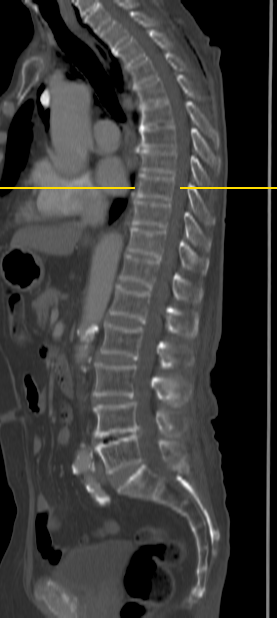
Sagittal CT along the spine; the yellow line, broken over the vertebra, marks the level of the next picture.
The line crosses the T9 vertebral body.
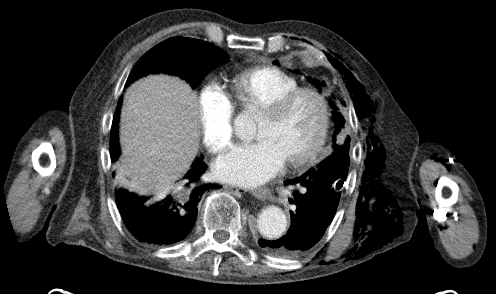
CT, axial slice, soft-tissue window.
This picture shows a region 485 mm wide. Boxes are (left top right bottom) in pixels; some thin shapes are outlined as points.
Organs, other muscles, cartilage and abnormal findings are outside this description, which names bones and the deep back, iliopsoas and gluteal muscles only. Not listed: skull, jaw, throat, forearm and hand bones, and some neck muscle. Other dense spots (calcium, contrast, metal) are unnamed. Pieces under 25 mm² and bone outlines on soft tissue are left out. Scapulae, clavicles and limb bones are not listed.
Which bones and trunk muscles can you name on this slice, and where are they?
[{"structure": "part of T8", "location": "(214 254 220 273)"}, {"structure": "T9", "location": "(186 193 253 264)"}, {"structure": "left rib 5", "location": "(349 107 357 127)"}, {"structure": "left rib 6", "location": "(354 145 360 161)"}, {"structure": "left rib 7", "location": "(345 173 354 193)"}, {"structure": "left rib 8", "location": "(328 211 342 240)"}, {"structure": "left rib 9", "location": "(263 256 299 269)"}, {"structure": "right rib 5", "location": "(115 68 130 96)"}, {"structure": "right rib 6", "location": "(103 114 111 132)"}, {"structure": "right rib 7", "location": "(101 148 110 170)"}, {"structure": "right rib 8", "location": "(107 199 122 233)"}, {"structure": "right rib 9", "location": "(156 243 190 257)"}, {"structure": "sternum", "location": "(227 35 264 49)"}, {"structure": "left paraspinal muscles", "location": "(221 256 265 275)"}, {"structure": "right paraspinal muscles", "location": "(177 254 213 270)"}]